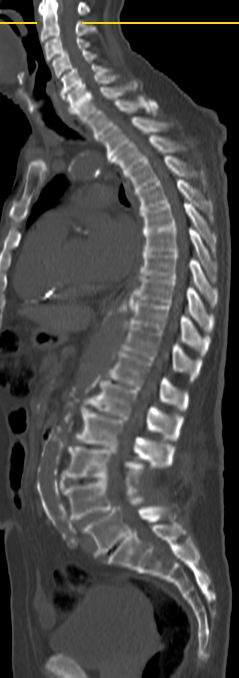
The yellow line on this side view shows where the following axial slice lies.
The line runs through the body of C2.
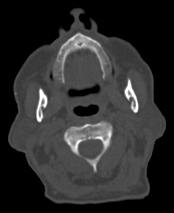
CT, axial slice, bone window.
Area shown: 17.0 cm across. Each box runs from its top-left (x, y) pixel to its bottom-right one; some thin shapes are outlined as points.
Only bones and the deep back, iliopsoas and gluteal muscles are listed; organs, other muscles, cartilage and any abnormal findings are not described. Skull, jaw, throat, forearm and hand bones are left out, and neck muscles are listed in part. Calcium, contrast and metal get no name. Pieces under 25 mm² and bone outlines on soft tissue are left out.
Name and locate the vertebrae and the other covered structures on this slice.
| Structure | Location |
|---|---|
| C2 vertebra | (65, 121) to (111, 171) |